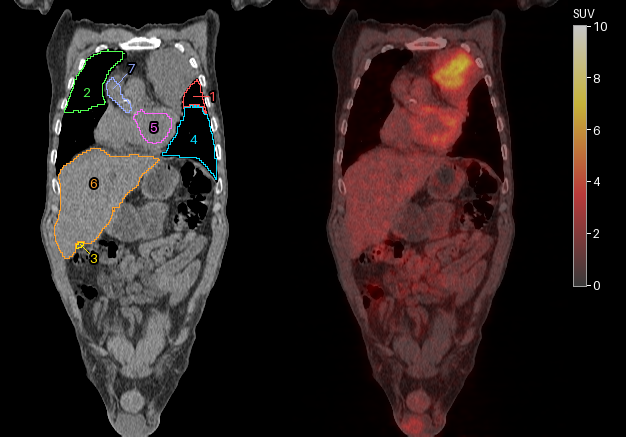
PET/CT with FDG, coronal view; left: CT; right: fused PET/CT.
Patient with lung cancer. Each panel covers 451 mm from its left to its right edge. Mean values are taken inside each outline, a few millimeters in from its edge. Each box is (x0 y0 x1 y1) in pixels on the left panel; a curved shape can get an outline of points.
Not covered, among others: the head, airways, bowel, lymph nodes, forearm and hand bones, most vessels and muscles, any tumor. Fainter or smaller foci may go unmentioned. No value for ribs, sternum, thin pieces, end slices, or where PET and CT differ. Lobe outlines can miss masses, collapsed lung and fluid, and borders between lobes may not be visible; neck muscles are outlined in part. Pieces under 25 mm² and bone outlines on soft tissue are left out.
The plane lies in the front part of the trunk.
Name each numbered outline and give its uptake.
1: left upper lobe, SUVmean 0.5, well below the liver
2: right upper lobe, SUVmean 0.5, well below the liver
3: gallbladder
4: left lower lobe, SUVmean 0.3, well below the liver
5: left ventricle, SUVmean 3.1, above the liver
6: liver, SUVmean 1.9
7: aorta
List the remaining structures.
Right lower lobe: (56 152 71 172)
Right middle lobe: (58 105 105 153); SUVmean 0.5, well below the liver
Stomach: (106 161 180 241); SUVmean 1.2, below the liver
Myocardium: outline 143,105 162,105 171,109 178,118 174,136 169,143 160,149 145,149 135,142 131,130 131,120 132,118 134,120 139,134 147,143 156,144 161,143 168,136 172,128 172,118 166,112 145,112 142,108; SUVmean 2.7, above the liver
Right atrium: (93 103 125 147); SUVmean 1.7, similar to the liver
Right ventricle: (116 118 134 149); SUVmean 1.9, similar to the liver
Main pulmonary artery: (126 77 143 100); SUVmean 1.9, similar to the liver
Sternum: (121 38 155 50)
Right ribs: (95 45 106 52) and (78 60 83 68) and (67 79 73 87) and (60 99 66 108) and (55 120 59 132) and (51 150 56 162) and (52 178 59 192)
Left ribs: (175 43 183 52) and (190 58 196 67) and (199 75 204 85) and (204 98 209 106) and (211 116 216 130) and (215 144 219 158) and (217 178 221 190)
Increased uptake in the chest, left of the midline covers (143 49 189 97) (peak SUV 7.1 in this picture). A focus of increased uptake lies in the chest, left of the midline, next to the left upper lobe, at (173 98 179 106); peak SUV 3.4 in this picture.